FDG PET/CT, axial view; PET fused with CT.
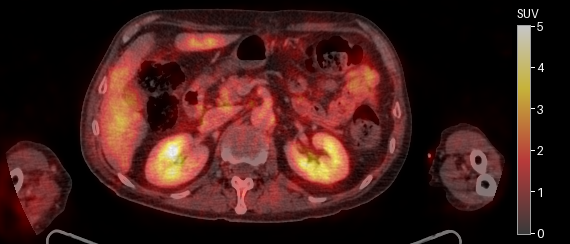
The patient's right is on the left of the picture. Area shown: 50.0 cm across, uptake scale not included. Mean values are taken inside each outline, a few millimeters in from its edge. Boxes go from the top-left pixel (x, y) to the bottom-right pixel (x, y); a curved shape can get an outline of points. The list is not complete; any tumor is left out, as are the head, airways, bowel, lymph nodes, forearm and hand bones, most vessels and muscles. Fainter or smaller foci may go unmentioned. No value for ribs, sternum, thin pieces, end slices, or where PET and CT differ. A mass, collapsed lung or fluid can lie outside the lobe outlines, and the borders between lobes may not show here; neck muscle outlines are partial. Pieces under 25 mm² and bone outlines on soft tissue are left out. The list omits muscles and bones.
Abdomen.
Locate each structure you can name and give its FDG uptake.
| Structure | Location | Uptake |
|---|---|---|
| gallbladder | (123, 80) to (146, 110) | SUVmean about 1.9 |
| left kidney | (284, 132) to (348, 182) | SUVmean about 2.9 |
| right kidney | (144, 134) to (208, 185) | SUVmean about 2.9 |
| liver | (100, 34) to (153, 171) and (175, 32) to (237, 50) | SUVmean about 2.1 |
| pancreas | (218, 76) to (253, 102) | SUVmean about 1.7 |
| stomach | (220, 34) to (268, 73) | SUVmean about 0.2 |
| aorta | (251, 106) to (274, 128) | SUVmean about 1.8 |
| inferior vena cava | (203, 106) to (234, 128) | SUVmean about 1.8 |
| portal and splenic vein | (240, 83) to (253, 93) | - |
On PET there is increased uptake at (164, 144) to (177, 161), in or next to the right kidney (peak over SUV 5, where the scale ends).